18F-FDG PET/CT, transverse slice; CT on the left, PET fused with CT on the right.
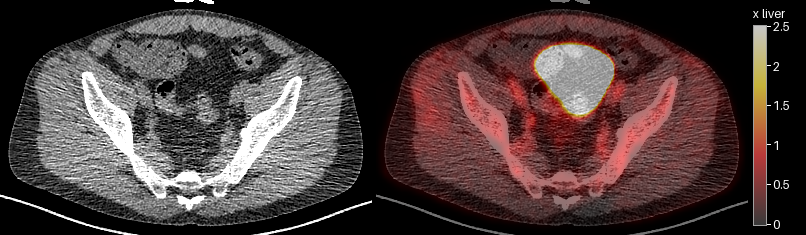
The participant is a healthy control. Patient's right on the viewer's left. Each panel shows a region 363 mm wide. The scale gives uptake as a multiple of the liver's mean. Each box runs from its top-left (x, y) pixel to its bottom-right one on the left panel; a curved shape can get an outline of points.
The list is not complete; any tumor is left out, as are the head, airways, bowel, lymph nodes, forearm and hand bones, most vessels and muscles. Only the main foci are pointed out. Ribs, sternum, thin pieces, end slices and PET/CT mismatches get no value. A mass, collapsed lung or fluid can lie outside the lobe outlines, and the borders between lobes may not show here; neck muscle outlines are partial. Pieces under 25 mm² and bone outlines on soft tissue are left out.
Pelvis.
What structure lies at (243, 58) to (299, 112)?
Left iliopsoas, mean uptake 0.3 times the liver's.
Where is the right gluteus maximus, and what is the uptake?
Outline (43, 144) (122, 173) (148, 193) (153, 208) (140, 211) (66, 179) (47, 165); mean uptake 0.2 times the liver's.
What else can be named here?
Sacrum: (146, 164) to (231, 208); mean uptake 0.5 times the liver's
Right gluteus minimus: outline (64, 72) (76, 76) (83, 108) (110, 142) (95, 137) (72, 114) (64, 97); mean uptake 0.3 times the liver's
Right gluteus medius: outline (43, 73) (50, 73) (56, 79) (63, 106) (74, 122) (100, 150) (113, 155) (116, 163) (86, 152) (60, 151) (43, 143) (37, 88) (38, 78); mean uptake 0.5 times the liver's
Right ilium: outline (83, 72) (90, 72) (103, 95) (127, 113) (133, 149) (145, 164) (145, 174) (135, 172) (129, 156) (89, 114) (81, 83); mean uptake 0.6 times the liver's
Right iliac vein: (138, 86) to (151, 106)
Left iliac artery: (240, 79) to (248, 88)
Right iliopsoas: (78, 56) to (134, 109); mean uptake 0.3 times the liver's
Left gluteus minimus: outline (311, 76) (320, 79) (320, 86) (310, 114) (293, 131) (278, 137) (294, 117) (300, 103) (301, 87); mean uptake 0.3 times the liver's
Left deep back muscles: (206, 200) to (214, 208)
Right iliac artery: (134, 79) to (142, 88)
Left ilium: outline (294, 76) (299, 76) (300, 86) (293, 115) (287, 125) (265, 144) (245, 174) (237, 182) (232, 182) (231, 163) (243, 140) (241, 130) (257, 113) (268, 109) (280, 97); mean uptake 0.7 times the liver's
Left iliac vein: (231, 84) to (243, 103)
Left gluteus maximus: (228, 155) to (327, 209); mean uptake 0.2 times the liver's
Left gluteus medius: (266, 78) to (337, 165); mean uptake 0.3 times the liver's
There is increased uptake at (159, 44) to (237, 114) (peak above 2.5 times the liver's mean, the top of the scale).